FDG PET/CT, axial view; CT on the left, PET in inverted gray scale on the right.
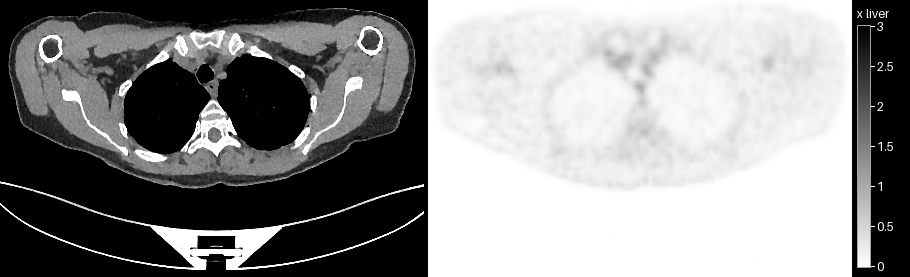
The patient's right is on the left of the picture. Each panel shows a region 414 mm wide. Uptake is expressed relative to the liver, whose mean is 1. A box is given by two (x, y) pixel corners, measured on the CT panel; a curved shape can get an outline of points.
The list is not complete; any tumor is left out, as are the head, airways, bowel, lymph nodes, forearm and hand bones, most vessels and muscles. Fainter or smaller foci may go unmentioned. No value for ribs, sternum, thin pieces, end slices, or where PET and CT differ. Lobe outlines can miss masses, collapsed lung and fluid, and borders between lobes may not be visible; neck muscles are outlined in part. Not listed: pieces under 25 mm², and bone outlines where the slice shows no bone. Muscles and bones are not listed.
Thoracic level.
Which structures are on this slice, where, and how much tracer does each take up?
Lower lobe of the left lung at (258, 147)-(280, 151). Upper lobe of the left lung (218, 54)-(310, 148): about 0.1 x liver. Upper lobe of the right lung, (123, 58)-(209, 154), about 0.1 x liver.